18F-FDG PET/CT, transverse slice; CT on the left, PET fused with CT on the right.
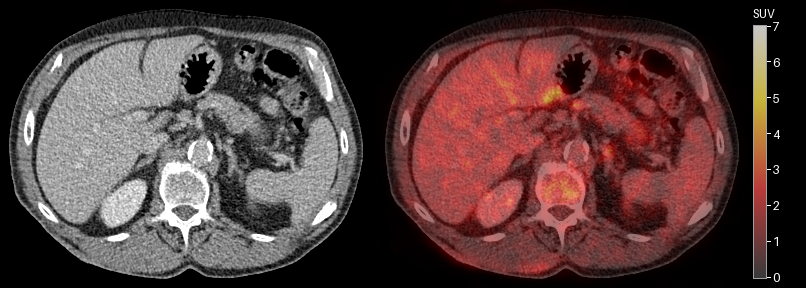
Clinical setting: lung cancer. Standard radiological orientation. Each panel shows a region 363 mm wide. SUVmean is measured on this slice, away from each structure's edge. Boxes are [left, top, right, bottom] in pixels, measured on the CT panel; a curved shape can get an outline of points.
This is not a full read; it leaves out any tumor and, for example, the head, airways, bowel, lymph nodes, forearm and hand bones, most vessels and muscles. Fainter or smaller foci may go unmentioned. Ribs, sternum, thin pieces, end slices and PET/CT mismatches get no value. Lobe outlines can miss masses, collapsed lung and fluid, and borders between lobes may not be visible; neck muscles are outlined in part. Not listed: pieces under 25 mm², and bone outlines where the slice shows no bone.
The slice passes through the abdomen.
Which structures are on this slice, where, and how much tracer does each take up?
[{"structure": "left adrenal gland", "location": "[224, 144, 242, 175]"}, {"structure": "right adrenal gland", "location": "[135, 155, 154, 169]"}, {"structure": "right kidney", "location": "[99, 179, 146, 226]", "uptake": "SUVmean about 2.1"}, {"structure": "liver", "location": "[36, 34, 202, 223]", "uptake": "SUVmean about 2.0"}, {"structure": "pancreas", "location": "[196, 93, 258, 132]", "uptake": "SUVmean about 1.7"}, {"structure": "spleen", "location": "[246, 116, 337, 224]", "uptake": "SUVmean about 1.6"}, {"structure": "stomach", "location": "[176, 45, 222, 100]", "uptake": "SUVmean about 0.7; within 1 cm of its outline or inside it: peak SUV 4.4 in this picture"}, {"structure": "aorta", "location": "[187, 141, 212, 164]", "uptake": "SUVmean about 1.6"}, {"structure": "inferior vena cava", "location": "[141, 133, 168, 155]", "uptake": "SUVmean about 2.1"}, {"structure": "portal and splenic vein", "location": "[124, 110, 146, 121] and [269, 151, 294, 164] and [223, 119, 231, 129]"}, {"structure": "left deep back muscles", "location": "[192, 227, 280, 264]", "uptake": "SUVmean about 1.0"}, {"structure": "right deep back muscles", "location": "[95, 228, 180, 267]", "uptake": "SUVmean about 1.0"}, {"structure": "left psoas", "location": "[213, 199, 217, 207]"}, {"structure": "right psoas", "location": "[152, 195, 158, 209]"}, {"structure": "vertebra", "location": "[152, 164, 209, 246]", "uptake": "SUVmean about 2.7"}, {"structure": "right ribs", "location": "[24, 110, 32, 143] and [38, 202, 55, 220] and [104, 233, 128, 240]"}, {"structure": "left ribs", "location": "[326, 79, 332, 100] and [341, 128, 346, 152] and [313, 202, 335, 223] and [252, 235, 274, 240]"}]